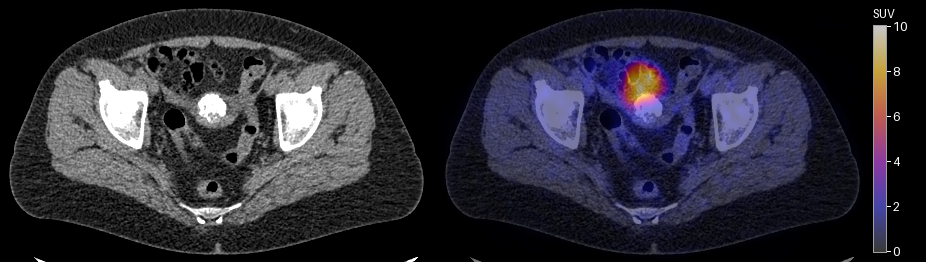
PET/CT with FDG, axial slice; left: CT; right: fused PET/CT.
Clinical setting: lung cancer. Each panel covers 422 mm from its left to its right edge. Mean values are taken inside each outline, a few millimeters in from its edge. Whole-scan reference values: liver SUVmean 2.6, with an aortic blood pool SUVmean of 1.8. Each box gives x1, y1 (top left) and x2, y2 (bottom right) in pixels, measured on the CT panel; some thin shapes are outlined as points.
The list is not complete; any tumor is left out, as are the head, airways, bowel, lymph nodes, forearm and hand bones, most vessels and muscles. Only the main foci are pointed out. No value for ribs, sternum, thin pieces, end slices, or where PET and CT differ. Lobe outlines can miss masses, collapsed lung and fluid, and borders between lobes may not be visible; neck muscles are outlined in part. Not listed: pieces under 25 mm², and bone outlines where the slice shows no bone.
Pelvis.
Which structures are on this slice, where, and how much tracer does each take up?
| Structure | Location | Uptake |
|---|---|---|
| left external iliac or femoral artery | x1=278 y1=70 x2=287 y2=80 | - |
| right external iliac or femoral artery | x1=134 y1=68 x2=146 y2=76 | - |
| left external iliac or femoral vein | x1=264 y1=76 x2=278 y2=93 | - |
| right external iliac or femoral vein | x1=144 y1=76 x2=158 y2=93 | - |
| left gluteus maximus | outline 362,150 366,154 366,169 355,180 307,193 260,217 238,217 239,211 251,199 294,168 | SUVmean 0.6 |
| right gluteus maximus | outline 51,141 73,150 95,151 135,168 183,211 183,220 112,187 67,175 54,163 | SUVmean 0.6 |
| left gluteus medius | x1=308 y1=85 x2=369 y2=156 | SUVmean 0.7 |
| right gluteus medius | x1=48 y1=82 x2=90 y2=149 | SUVmean 0.8 |
| left gluteus minimus | outline 338,84 341,85 343,104 340,121 321,143 307,147 327,113 331,87 | SUVmean 0.8 |
| right gluteus minimus | outline 81,82 87,85 90,104 113,140 96,132 74,109 77,87 | SUVmean 0.9 |
| left iliopsoas | x1=281 y1=65 x2=328 y2=89 | SUVmean 1.1 |
| right iliopsoas | x1=93 y1=62 x2=143 y2=89 | SUVmean 0.9 |
| left ilium and acetabulum | x1=276 y1=87 x2=321 y2=150 | SUVmean 1.1 |
| right ilium and acetabulum | x1=99 y1=81 x2=147 y2=149 | SUVmean 1.1 |
| sacrum | outline 181,204 190,208 227,208 236,204 240,206 222,213 220,223 215,217 204,218 201,223 192,210 | - |
There is also increased uptake at x1=186 y1=62 x2=228 y2=106 (peak SUV 9.6 in this picture).